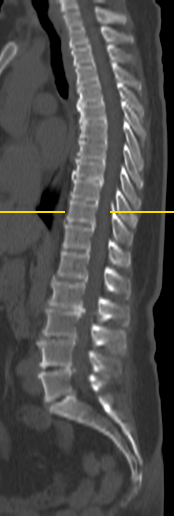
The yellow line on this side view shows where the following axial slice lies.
The line runs through the body of T11.
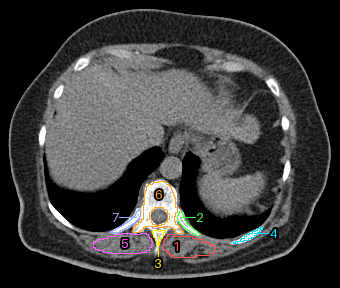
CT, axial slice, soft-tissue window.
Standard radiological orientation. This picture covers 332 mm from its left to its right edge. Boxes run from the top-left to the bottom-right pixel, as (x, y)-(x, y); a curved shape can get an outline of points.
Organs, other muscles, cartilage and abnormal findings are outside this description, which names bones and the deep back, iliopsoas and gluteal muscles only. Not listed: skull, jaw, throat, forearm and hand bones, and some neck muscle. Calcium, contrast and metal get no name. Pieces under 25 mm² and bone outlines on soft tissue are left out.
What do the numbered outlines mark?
1: left deep back muscles
2: left 11th rib
3: T10 vertebra
4: left 10th rib
5: right deep back muscles
6: T11 vertebra
7: right 11th rib
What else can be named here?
Left 7th rib: (267, 79)-(277, 93)
Left 8th rib: (283, 116)-(288, 127)
Left 9th rib: (284, 161)-(289, 180)
Right 7th rib: (75, 59)-(88, 69)
Right 8th rib: (55, 85)-(62, 96)
Right 9th rib: (39, 125)-(45, 143)
Right 10th rib: (49, 202)-(69, 226)